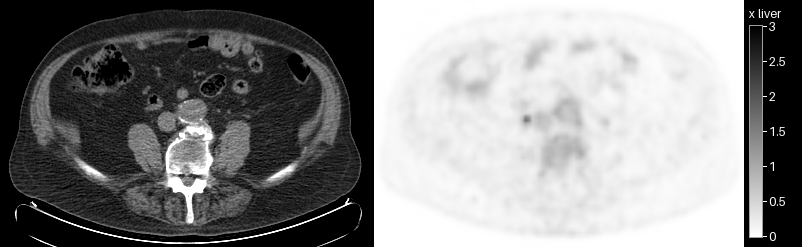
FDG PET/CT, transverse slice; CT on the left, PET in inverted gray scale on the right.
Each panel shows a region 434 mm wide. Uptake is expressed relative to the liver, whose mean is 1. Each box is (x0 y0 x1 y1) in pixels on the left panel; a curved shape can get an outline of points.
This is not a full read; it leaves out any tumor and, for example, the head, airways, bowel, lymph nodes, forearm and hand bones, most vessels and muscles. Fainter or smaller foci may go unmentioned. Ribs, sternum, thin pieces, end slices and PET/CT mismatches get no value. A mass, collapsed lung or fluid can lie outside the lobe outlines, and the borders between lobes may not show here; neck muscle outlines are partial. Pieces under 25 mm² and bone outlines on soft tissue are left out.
Level of the iliac crests.
The aorta is at (177 100 204 122), about 0.7 x liver. IVC (158 112 175 131): about 0.7 x liver. Left paraspinal muscles, (195 188 248 224), about 0.3 x liver. The right paraspinal muscles are at (125 189 185 223), about 0.3 x liver. Left psoas muscle (220 122 248 171): about 0.2 x liver. Right psoas muscle (130 125 160 170): about 0.3 x liver. Left iliac bone at (270 168 291 179). Right iliac bone: (89 169 101 176). Vertebra (161 128 212 222): about 0.7 x liver.